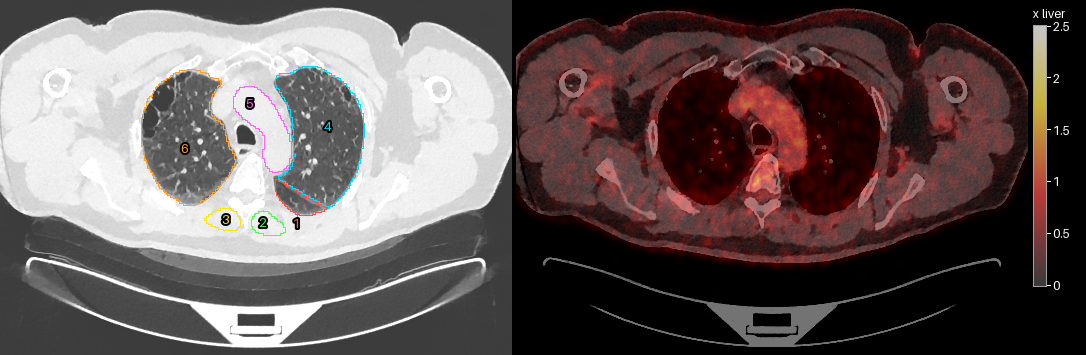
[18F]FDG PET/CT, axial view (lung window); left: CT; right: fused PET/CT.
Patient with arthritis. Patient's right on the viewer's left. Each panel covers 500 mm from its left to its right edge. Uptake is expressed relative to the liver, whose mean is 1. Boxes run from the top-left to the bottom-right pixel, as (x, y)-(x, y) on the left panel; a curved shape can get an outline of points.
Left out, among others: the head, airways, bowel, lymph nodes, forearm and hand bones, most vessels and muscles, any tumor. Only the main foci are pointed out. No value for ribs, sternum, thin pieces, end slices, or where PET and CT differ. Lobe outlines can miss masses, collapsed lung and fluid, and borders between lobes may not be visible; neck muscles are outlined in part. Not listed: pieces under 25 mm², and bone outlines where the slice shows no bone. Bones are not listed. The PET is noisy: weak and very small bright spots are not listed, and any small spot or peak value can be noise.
Chest.
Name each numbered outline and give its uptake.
1: left lower lobe
2: left deep back muscles, mean uptake 0.4 times the liver's
3: right deep back muscles, mean uptake 0.3 times the liver's
4: left upper lobe, mean uptake 0.2 times the liver's
5: aorta, mean uptake 0.8 times the liver's
6: right upper lobe, mean uptake 0.2 times the liver's